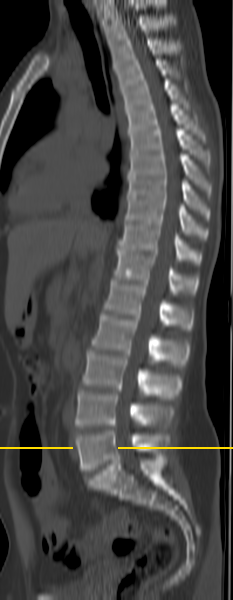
The yellow line on this side view shows where the following axial slice lies.
The line runs through the body of L5.
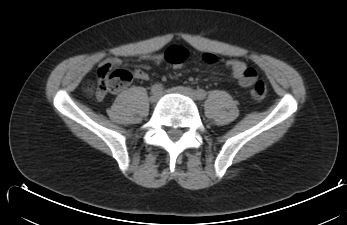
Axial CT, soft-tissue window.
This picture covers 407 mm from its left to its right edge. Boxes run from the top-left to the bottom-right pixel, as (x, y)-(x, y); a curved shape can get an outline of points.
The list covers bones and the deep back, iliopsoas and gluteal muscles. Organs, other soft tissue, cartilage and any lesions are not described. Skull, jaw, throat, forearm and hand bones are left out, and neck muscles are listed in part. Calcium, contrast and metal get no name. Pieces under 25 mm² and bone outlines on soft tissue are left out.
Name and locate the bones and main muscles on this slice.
The L5 vertebra is at (143, 94)-(201, 170). Left iliac bone: outline (286, 95) (294, 100) (295, 110) (245, 142) (219, 176) (215, 161) (226, 142) (262, 122). Right iliac bone: outline (59, 91) (64, 91) (92, 121) (123, 137) (128, 159) (124, 170) (120, 168) (109, 146) (98, 135) (63, 114) (55, 106) (54, 99). Sacrum at (147, 131)-(152, 138). Left paraspinal muscles: (179, 152)-(213, 188). Right paraspinal muscles: (131, 144)-(167, 185). Left gluteus medius: outline (286, 120) (290, 125) (280, 139) (245, 160) (235, 160) (237, 153) (248, 142). Right gluteus medius: outline (64, 117) (96, 135) (107, 146) (108, 152) (100, 151) (72, 133) (64, 125). The left psoas muscle is at (203, 91)-(236, 123). The left iliacus muscle is at outline (267, 109) (270, 109) (265, 117) (255, 124) (238, 133) (229, 133) (248, 115). Right iliopsoas muscle at (79, 88)-(149, 129).